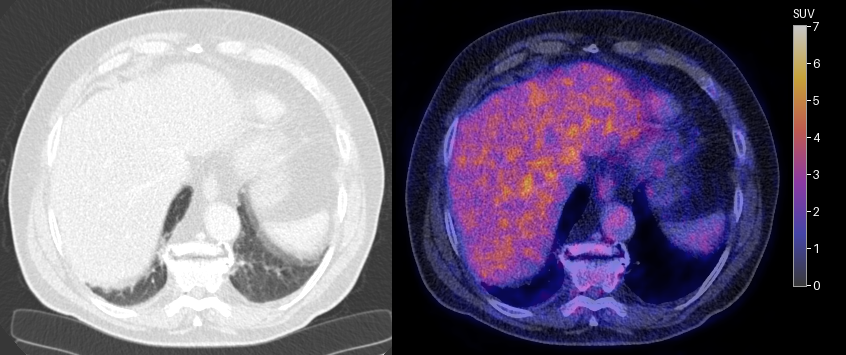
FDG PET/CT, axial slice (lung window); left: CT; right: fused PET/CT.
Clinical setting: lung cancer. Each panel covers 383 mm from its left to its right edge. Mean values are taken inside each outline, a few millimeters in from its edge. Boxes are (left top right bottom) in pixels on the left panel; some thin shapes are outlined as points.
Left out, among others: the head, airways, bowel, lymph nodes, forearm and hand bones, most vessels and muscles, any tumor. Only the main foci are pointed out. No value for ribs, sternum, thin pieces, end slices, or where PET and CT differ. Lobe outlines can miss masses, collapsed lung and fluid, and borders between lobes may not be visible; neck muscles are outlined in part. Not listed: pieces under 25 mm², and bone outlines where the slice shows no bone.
Level of the lung bases and upper abdomen.
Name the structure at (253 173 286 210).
Stomach with its contents, mean SUV 1.4.
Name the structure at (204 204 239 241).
Aorta, mean SUV 2.2.
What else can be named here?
Heart muscle: (240 130 288 170)
Left paraspinal muscles: (204 311 257 329); mean SUV 1.1
Right ribs: (49 119 60 166) and (49 211 62 255) and (93 301 136 316)
Liver: (52 63 239 281); mean SUV 3.2
Left ribs: (306 78 321 98) and (337 130 348 159) and (338 188 345 221) and outline 330,250 331,256 328,263 313,286 286,309 278,309 300,295
Spleen: (266 211 328 250); mean SUV 1.8
Lower lobe of the left lung: (229 190 326 303); mean SUV 0.5
Right paraspinal muscles: (146 310 191 327); mean SUV 1.1
IVC: (167 160 189 183); mean SUV 2.8
Right ventricle: (244 91 283 119); mean SUV 2.3
Lower lobe of the right lung: outline 155,254 165,264 166,280 159,292 148,300 120,306 109,303 90,289 100,287 106,290 134,284 147,272 and (161 185 192 241); mean SUV 0.9
Vertebrae (parts of three levels): (172 244 212 252) and (229 254 232 264) and (167 259 228 292) and (164 296 231 315) and (193 316 200 324); mean SUV 2.0
Sternum: (191 45 200 52)